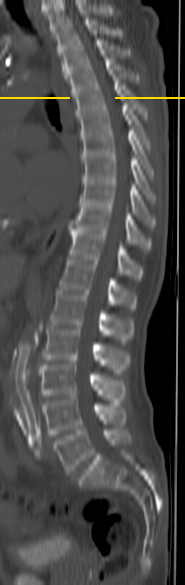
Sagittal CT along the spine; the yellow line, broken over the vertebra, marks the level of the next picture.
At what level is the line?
The line crosses the T5 vertebral body.
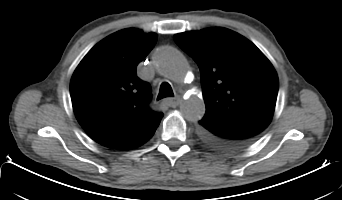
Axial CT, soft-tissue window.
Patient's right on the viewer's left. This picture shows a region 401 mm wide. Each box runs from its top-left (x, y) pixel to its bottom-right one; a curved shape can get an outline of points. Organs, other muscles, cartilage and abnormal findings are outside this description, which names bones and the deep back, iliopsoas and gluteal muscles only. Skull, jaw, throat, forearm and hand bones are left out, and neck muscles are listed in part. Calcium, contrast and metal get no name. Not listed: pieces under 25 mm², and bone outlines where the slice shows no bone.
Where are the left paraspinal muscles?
At (177, 154) to (205, 174).
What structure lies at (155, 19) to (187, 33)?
Sternum.
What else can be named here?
Left rib 4: (275, 90) to (283, 116)
Right paraspinal muscles: (140, 155) to (168, 175)
Right rib 4: (63, 92) to (71, 114)
Right rib 3: (69, 45) to (91, 71)
Left scapula: outline (293, 129) (302, 136) (299, 139) (285, 141) (271, 155) (262, 159) (255, 166) (253, 175) (232, 175) (234, 170) (271, 152)
Right rib 5: (76, 133) to (97, 151)
Right scapula: outline (47, 126) (56, 131) (74, 154) (102, 166) (105, 175) (89, 175) (87, 166) (56, 138) (40, 135) (39, 130)
Left rib 5: outline (266, 135) (268, 135) (269, 138) (260, 149) (250, 155) (243, 155) (250, 146)
T5: (162, 112) to (185, 140) and (158, 146) to (189, 164)
Left rib 3: (253, 40) to (275, 64)